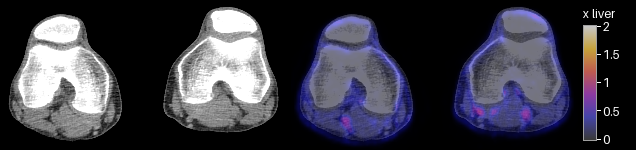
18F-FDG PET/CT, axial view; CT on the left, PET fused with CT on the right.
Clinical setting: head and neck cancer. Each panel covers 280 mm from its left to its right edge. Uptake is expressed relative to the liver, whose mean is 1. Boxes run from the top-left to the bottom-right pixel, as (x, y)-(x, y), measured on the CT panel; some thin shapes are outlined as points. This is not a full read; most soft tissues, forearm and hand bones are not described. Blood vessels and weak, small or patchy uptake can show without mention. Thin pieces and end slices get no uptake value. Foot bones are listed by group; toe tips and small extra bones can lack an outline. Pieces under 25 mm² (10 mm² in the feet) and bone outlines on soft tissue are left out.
Knee region.
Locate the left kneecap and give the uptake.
At (211, 10)-(255, 33); about 0.1 x liver.
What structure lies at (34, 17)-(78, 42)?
Right kneecap, about 0.1 x liver.
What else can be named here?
Left femur: (178, 36)-(269, 104); about 0.1 x liver
Right femur: (18, 44)-(108, 113); about 0.1 x liver